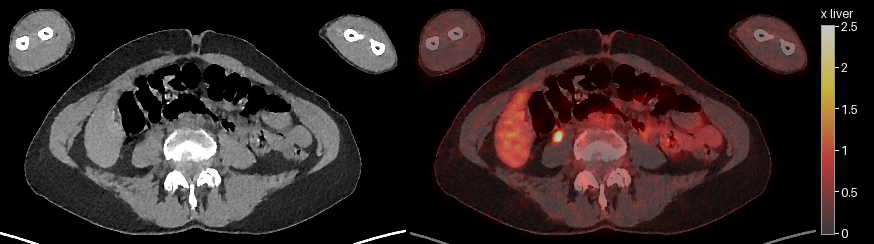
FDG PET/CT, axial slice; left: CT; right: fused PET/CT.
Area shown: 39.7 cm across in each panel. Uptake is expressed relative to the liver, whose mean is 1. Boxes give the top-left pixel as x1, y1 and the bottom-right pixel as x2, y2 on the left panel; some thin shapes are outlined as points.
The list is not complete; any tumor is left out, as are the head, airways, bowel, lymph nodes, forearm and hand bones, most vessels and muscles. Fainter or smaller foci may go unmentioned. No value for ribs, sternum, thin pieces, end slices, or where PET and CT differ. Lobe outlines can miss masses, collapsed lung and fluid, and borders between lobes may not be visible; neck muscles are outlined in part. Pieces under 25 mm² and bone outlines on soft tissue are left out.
Abdomen.
The liver is at x1=84 y1=94 x2=123 y2=167, mean uptake on this slice 1.0 times the whole liver's mean. Left common iliac artery: x1=198 y1=118 x2=205 y2=125. Left deep back muscles, x1=201 y1=178 x2=260 y2=223, mean uptake 0.2 times the liver's. The right deep back muscles are at x1=124 y1=181 x2=188 y2=223, mean uptake 0.2 times the liver's. The left psoas is at x1=220 y1=133 x2=253 y2=166, mean uptake 0.2 times the liver's. Right psoas, x1=132 y1=132 x2=162 y2=166, mean uptake 0.2 times the liver's away from the focus. Vertebrae (parts of two levels): x1=164 y1=128 x2=215 y2=157 and x1=207 y1=169 x2=220 y2=185 and x1=164 y1=171 x2=177 y2=188 and x1=198 y1=172 x2=215 y2=185 and x1=170 y1=174 x2=188 y2=190 and x1=189 y1=186 x2=197 y2=207.
Focal uptake over the right psoas, at x1=144 y1=132 x2=151 y2=140: peak over 2.5 x liver, where the scale ends.